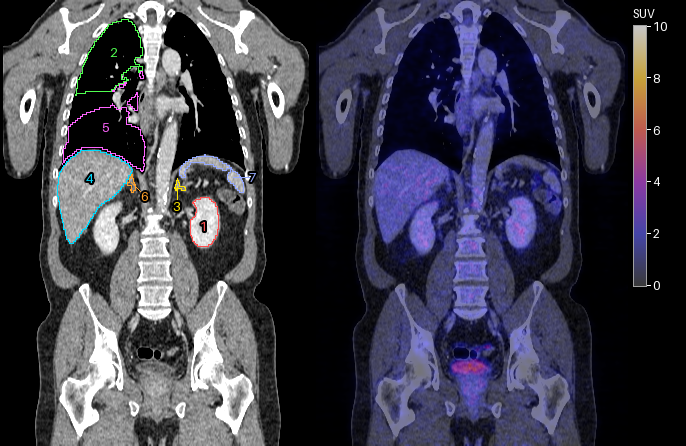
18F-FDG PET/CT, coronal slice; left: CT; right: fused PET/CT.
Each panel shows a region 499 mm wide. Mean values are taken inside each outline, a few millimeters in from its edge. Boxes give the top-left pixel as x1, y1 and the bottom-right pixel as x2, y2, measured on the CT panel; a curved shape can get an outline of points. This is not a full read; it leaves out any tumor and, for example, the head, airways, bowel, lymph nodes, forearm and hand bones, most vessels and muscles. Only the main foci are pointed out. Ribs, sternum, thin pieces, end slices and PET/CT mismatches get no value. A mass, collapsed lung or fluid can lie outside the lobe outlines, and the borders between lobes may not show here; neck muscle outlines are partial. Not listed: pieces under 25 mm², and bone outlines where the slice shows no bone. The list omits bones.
The plane lies in the middle of the trunk.
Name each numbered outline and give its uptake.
1: left kidney, SUVmean about 2.3
2: right upper lobe, SUVmean about 0.6
3: left adrenal gland
4: liver, SUVmean about 2.0
5: right lower lobe, SUVmean about 0.4
6: right adrenal gland
7: spleen, SUVmean about 1.0
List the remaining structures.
Urinary bladder: x1=136 y1=362 x2=171 y2=374; peak SUV 5.5 in this picture
Right kidney: x1=94 y1=202 x2=120 y2=254; SUVmean about 2.2
Left lower lobe: x1=172 y1=94 x2=243 y2=168; SUVmean about 0.3
Right middle lobe: x1=69 y1=92 x2=111 y2=125; SUVmean about 0.4
Left upper lobe: x1=164 y1=13 x2=231 y2=110; SUVmean about 0.5
Stomach: x1=186 y1=167 x2=189 y2=170
Aorta: x1=155 y1=120 x2=176 y2=209 and x1=161 y1=49 x2=180 y2=76; SUVmean about 1.4
Left iliac vein: x1=174 y1=311 x2=181 y2=325
Portal and splenic vein: x1=202 y1=180 x2=207 y2=185
Pulmonary artery: x1=179 y1=73 x2=190 y2=85
Right deep back muscles: x1=129 y1=0 x2=142 y2=5
Left gluteus medius: x1=220 y1=290 x2=255 y2=370; SUVmean about 0.6
Right gluteus medius: x1=54 y1=292 x2=84 y2=383; SUVmean about 0.6
Left gluteus minimus: outline 216,322 220,326 223,342 229,355 234,360 234,372 230,370 223,359 218,343 214,340 214,324; SUVmean about 0.9
Right gluteus minimus: outline 85,320 90,320 95,340 93,341 92,351 83,368 76,376 71,376 82,355; SUVmean about 1.0
Left iliopsoas: x1=169 y1=234 x2=215 y2=331; SUVmean about 0.8
Right iliopsoas: x1=91 y1=234 x2=138 y2=331; SUVmean about 0.9